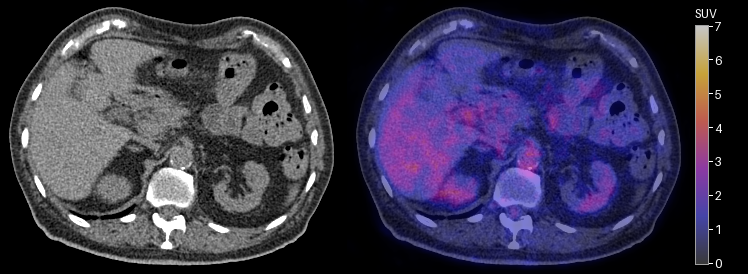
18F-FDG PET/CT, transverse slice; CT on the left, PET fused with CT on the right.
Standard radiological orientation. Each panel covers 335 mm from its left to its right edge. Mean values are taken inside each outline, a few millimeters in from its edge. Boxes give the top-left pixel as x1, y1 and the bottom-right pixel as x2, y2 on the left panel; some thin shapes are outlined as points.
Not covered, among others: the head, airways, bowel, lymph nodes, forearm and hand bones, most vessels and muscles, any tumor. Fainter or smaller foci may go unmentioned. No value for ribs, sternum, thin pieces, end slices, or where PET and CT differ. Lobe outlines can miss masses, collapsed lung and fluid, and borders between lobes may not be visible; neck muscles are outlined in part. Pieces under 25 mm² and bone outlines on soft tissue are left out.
Abdomen.
Right adrenal gland at x1=127 y1=145 x2=142 y2=152. The left kidney is at x1=213 y1=160 x2=269 y2=212, SUVmean about 2.0. Right kidney x1=96 y1=173 x2=129 y2=202: SUVmean about 2.4. Liver x1=30 y1=39 x2=162 y2=199: SUVmean about 2.1. Right lower lobe at x1=117 y1=210 x2=129 y2=216. Pancreas, x1=138 y1=105 x2=188 y2=135, SUVmean about 1.7. The spleen is at x1=287 y1=187 x2=297 y2=201. The stomach is at x1=132 y1=85 x2=174 y2=107, SUVmean about 1.7. Aorta x1=170 y1=147 x2=192 y2=167: SUVmean about 2.5. Inferior vena cava: x1=137 y1=137 x2=159 y2=149. Portal and splenic vein: x1=141 y1=123 x2=157 y2=132. Left deep back muscles, x1=175 y1=224 x2=242 y2=250, SUVmean about 0.9. The right deep back muscles are at x1=95 y1=219 x2=160 y2=244, SUVmean about 0.8. Vertebrae (parts of two levels): x1=170 y1=171 x2=192 y2=191 and x1=147 y1=194 x2=159 y2=206 and x1=153 y1=213 x2=158 y2=220 and x1=177 y1=216 x2=185 y2=230 and x1=155 y1=219 x2=179 y2=247. Right ribs: x1=32 y1=83 x2=42 y2=98 and x1=23 y1=128 x2=28 y2=146 and x1=35 y1=176 x2=45 y2=195 and x1=69 y1=214 x2=88 y2=226 and x1=121 y1=214 x2=135 y2=221. Left ribs at x1=303 y1=96 x2=309 y2=112 and x1=312 y1=130 x2=316 y2=144 and x1=306 y1=171 x2=314 y2=190 and x1=267 y1=216 x2=286 y2=229 and x1=209 y1=224 x2=228 y2=232.